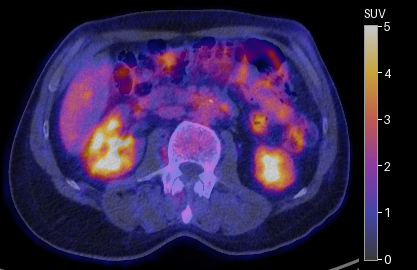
[18F]FDG PET/CT, transverse slice; PET fused with CT.
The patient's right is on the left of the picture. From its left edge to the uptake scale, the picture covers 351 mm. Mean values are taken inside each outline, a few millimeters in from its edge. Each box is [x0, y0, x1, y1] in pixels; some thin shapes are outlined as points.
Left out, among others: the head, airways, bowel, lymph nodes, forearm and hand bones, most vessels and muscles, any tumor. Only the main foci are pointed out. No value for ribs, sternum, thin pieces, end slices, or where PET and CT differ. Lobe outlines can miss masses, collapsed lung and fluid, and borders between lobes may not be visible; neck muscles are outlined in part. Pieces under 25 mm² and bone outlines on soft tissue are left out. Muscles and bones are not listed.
The slice passes through the abdomen.
Left kidney, [255, 146, 296, 188], SUVmean about 4.4. The right kidney is at [87, 105, 143, 176], SUVmean about 4.2. The liver is at [60, 52, 111, 154], SUVmean about 2.0. Pancreas [161, 86, 189, 101]: SUVmean about 1.5. Aorta [197, 99, 219, 121]: SUVmean about 2.2. The inferior vena cava is at [160, 106, 183, 118].
Increased uptake in or close to the left kidney lies at [261, 154, 281, 182]; peak over SUV 5, where the scale ends. On PET there is increased uptake at [88, 119, 132, 171], in or next to the right kidney (peak over SUV 5, where the scale ends).